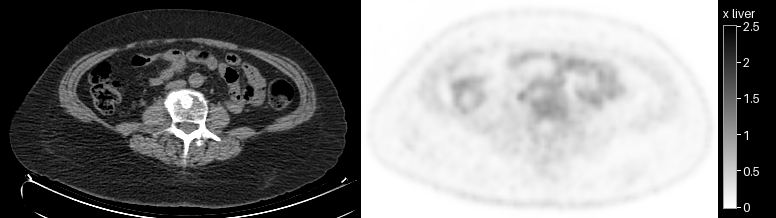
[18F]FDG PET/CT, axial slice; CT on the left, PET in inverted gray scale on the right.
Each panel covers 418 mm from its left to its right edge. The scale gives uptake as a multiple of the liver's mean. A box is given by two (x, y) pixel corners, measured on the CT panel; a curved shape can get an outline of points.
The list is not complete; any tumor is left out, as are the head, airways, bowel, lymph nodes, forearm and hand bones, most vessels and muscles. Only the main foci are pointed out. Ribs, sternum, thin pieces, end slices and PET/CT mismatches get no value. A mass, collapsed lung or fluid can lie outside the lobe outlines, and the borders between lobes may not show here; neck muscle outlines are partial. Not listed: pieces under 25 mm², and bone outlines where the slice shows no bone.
The slice passes through the abdomen.
Outlined structures:
- Aorta: (189, 72)-(204, 87)
- IVC: (165, 79)-(185, 89)
- Left paraspinal muscles: (191, 138)-(237, 165); about 0.3 x liver
- Right paraspinal muscles: (132, 137)-(182, 164); about 0.3 x liver
- Left psoas muscle: (209, 104)-(227, 128); about 0.4 x liver
- Right psoas muscle: (143, 101)-(164, 126); about 0.4 x liver
- Vertebra: (167, 91)-(219, 156); about 0.9 x liver